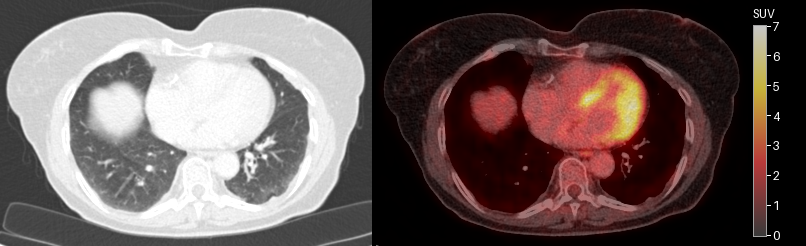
18F-FDG PET/CT, axial slice (lung window); CT on the left, PET fused with CT on the right.
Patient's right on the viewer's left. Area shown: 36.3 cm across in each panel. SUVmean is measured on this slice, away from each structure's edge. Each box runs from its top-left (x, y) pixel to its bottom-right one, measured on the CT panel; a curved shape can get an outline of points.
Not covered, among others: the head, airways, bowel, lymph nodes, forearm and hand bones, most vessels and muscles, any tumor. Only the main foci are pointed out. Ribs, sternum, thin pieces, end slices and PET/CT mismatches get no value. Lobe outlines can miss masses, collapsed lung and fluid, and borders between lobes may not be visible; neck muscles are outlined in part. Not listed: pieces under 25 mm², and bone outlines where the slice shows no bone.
Level of the lung bases and upper abdomen.
On this slice:
- Liver: (96, 89) to (140, 128); SUVmean 2.0
- Left lower lobe: (225, 107) to (309, 205); SUVmean 0.7
- Right lower lobe: (68, 89) to (180, 211); SUVmean 0.6
- Right middle lobe: (79, 52) to (155, 98); SUVmean 0.5
- Left upper lobe: outline (253, 56) (263, 59) (281, 73) (304, 96) (307, 106) (271, 118) (273, 90) (265, 76) (248, 60); SUVmean 0.5
- Myocardium: outline (239, 69) (256, 70) (266, 79) (270, 89) (266, 123) (258, 134) (243, 141) (237, 141) (234, 136) (249, 129) (262, 108) (262, 90) (252, 77) (242, 75) (220, 100) (202, 103) (217, 82); SUVmean 4.3
- Left atrium: (187, 119) to (233, 146); SUVmean 2.2
- Right atrium: (145, 81) to (195, 141); SUVmean 1.8
- Left ventricle: (202, 76) to (261, 135); SUVmean 3.6
- Right ventricle: (170, 59) to (238, 104); SUVmean 1.8
- Aorta: (214, 152) to (238, 177); SUVmean 2.0
- Left deep back muscles: (204, 204) to (243, 221); SUVmean 0.8
- Right deep back muscles: (159, 206) to (195, 223); SUVmean 0.9
- Sternum: (167, 41) to (208, 55)
- Vertebrae (parts of two levels): (174, 158) to (223, 209) and (194, 202) to (203, 214); SUVmean 1.7
- Right ribs: (99, 45) to (129, 63) and (62, 89) to (73, 106) and (62, 127) to (69, 154) and (77, 173) to (107, 212) and (142, 200) to (174, 217)
- Left ribs: (270, 59) to (295, 75) and (304, 90) to (313, 104) and (310, 119) to (317, 143) and (288, 156) to (310, 195) and (222, 196) to (258, 209)